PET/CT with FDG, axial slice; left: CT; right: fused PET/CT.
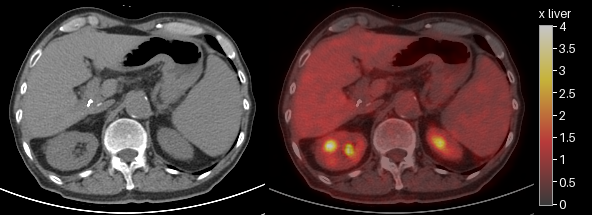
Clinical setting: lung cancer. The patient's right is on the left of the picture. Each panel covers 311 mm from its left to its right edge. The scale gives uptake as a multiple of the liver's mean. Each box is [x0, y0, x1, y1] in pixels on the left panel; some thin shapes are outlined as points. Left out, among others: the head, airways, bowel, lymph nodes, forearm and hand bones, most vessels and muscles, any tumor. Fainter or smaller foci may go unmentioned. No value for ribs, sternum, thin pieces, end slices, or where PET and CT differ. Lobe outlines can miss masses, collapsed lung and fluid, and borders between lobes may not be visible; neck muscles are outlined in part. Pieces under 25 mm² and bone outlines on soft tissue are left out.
Abdomen.
[{"structure": "left adrenal", "location": "[156, 105, 163, 113]"}, {"structure": "left kidney", "location": "[158, 128, 191, 159]", "uptake": "about 1.9 x liver"}, {"structure": "right kidney", "location": "[46, 131, 98, 169]", "uptake": "about 1.5 x liver"}, {"structure": "liver", "location": "[23, 28, 148, 136] and [91, 79, 117, 102]", "uptake": "mean uptake on this slice 1.0 times the whole liver's mean"}, {"structure": "lower lobe of the left lung", "location": "[206, 36, 222, 52]"}, {"structure": "spleen", "location": "[172, 55, 241, 155]", "uptake": "about 0.8 x liver"}, {"structure": "stomach with its contents", "location": "[120, 36, 201, 102]", "uptake": "about 0.5 x liver"}, {"structure": "aorta", "location": "[126, 95, 149, 117]", "uptake": "about 0.8 x liver"}, {"structure": "IVC", "location": "[91, 100, 113, 113]"}, {"structure": "portal or splenic vein", "location": "[82, 77, 99, 98]"}, {"structure": "left paraspinal muscles", "location": "[135, 168, 188, 191]", "uptake": "about 0.4 x liver"}, {"structure": "right paraspinal muscles", "location": "[72, 172, 122, 192]", "uptake": "about 0.5 x liver"}, {"structure": "vertebrae (parts of two levels)", "location": "[105, 119, 147, 173] and outline 133,162 138,162 141,165 131,172 130,179 133,186 127,188 125,176 115,166 118,163 124,163 128,167"}, {"structure": "right ribs", "location": "[30, 50, 40, 66] and [21, 83, 25, 93] and [16, 110, 21, 122] and [23, 143, 31, 158] and [79, 171, 91, 176] and [50, 175, 61, 183]"}, {"structure": "left ribs", "location": "[238, 71, 244, 82] and [243, 100, 248, 109] and [237, 132, 243, 146] and [166, 169, 178, 173] and [198, 172, 209, 178]"}]
On PET there is increased uptake at [164, 137, 175, 148], in or next to the left kidney (up to 3.2 x liver). Increased uptake in or close to the right kidney lies at [55, 140, 67, 151] and [75, 143, 85, 155]; highest among them: peak above the display maximum of 4 x liver.